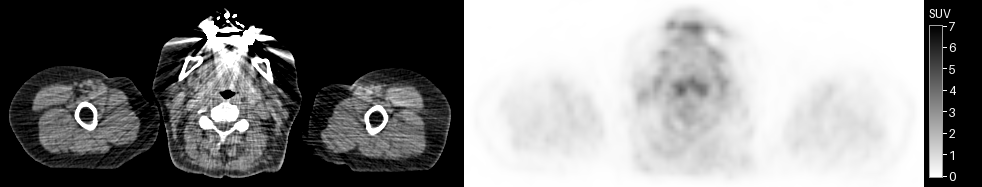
[18F]FDG PET/CT, axial view; CT on the left, PET in inverted gray scale on the right.
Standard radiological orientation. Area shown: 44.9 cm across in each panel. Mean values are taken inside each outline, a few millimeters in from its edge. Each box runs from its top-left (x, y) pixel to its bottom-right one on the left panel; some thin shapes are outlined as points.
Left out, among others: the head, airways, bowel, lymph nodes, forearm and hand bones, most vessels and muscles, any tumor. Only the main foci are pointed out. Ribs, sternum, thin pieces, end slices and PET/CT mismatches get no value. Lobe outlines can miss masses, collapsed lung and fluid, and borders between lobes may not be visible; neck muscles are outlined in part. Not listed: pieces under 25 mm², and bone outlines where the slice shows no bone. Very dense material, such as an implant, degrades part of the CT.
Level of the middle cervical spine.
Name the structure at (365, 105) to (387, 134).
Left humerus, SUVmean about 0.8.
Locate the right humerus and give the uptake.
At (75, 101) to (96, 130); SUVmean about 0.7.
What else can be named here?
Cervical vertebrae (parts of two levels): (212, 103) to (236, 120) and (230, 110) to (237, 120) and (212, 113) to (219, 120) and (200, 116) to (211, 125) and (217, 120) to (248, 140) and (201, 123) to (211, 128)
Focal uptake at the level of the middle of the neck, near the midline, in front of the spine, at (211, 78) to (242, 95): peak SUV 4.6 in this picture. There is a focus of increased uptake at the level of the middle of the neck, over 4 cm in front of the spine, near the midline (peak SUV 4.0 in this picture), at (220, 25) to (236, 32).